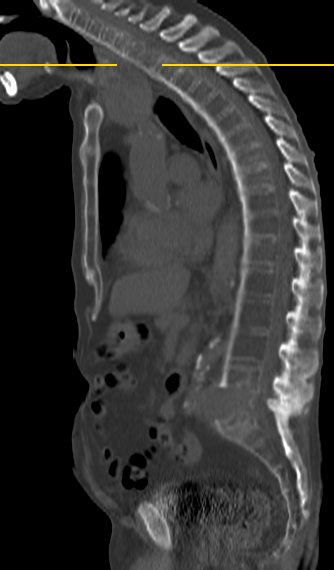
The yellow line on this side view shows where the following axial slice lies.
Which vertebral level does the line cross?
Level: T1.
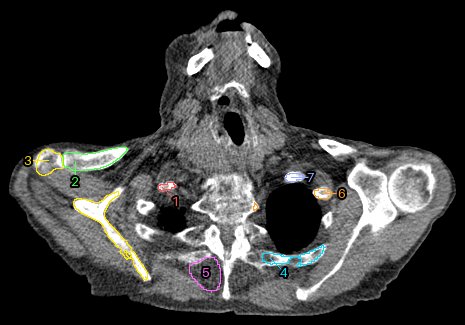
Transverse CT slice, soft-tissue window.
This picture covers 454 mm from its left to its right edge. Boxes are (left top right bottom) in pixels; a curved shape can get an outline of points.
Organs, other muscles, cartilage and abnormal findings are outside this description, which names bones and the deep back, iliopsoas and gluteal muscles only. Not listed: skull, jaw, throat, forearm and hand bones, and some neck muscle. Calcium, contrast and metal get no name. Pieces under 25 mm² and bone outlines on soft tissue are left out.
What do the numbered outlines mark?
1: right 1st rib
2: right clavicle
3: right scapula
4: left 4th rib
5: right deep back muscles
6: left 2nd rib
7: left 1st rib
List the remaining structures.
Part of C7: (226 174 240 179)
T1 vertebra: (209 177 251 204)
Part of T2: (208 204 248 221)
Part of T3: (192 225 223 258) and (231 225 250 258)
Part of T4: (241 253 263 269) and (223 262 230 298) and (191 251 210 261)
Left 3rd rib: (321 213 331 227) and (250 223 264 233)
Right 2nd rib: (137 200 153 213)
Right 3rd rib: (137 224 156 239) and (175 228 198 238)
Left clavicle: (319 139 354 155)
Left humerus: (388 160 435 212)
Left scapula: outline 363,159 370,169 386,176 387,193 396,214 373,241 366,231 362,231 352,242 340,267 312,294 301,299 299,288 308,289 320,281 342,257 361,215 362,204 350,187 349,176 355,164
Left deep back muscles: (232 264 260 292)